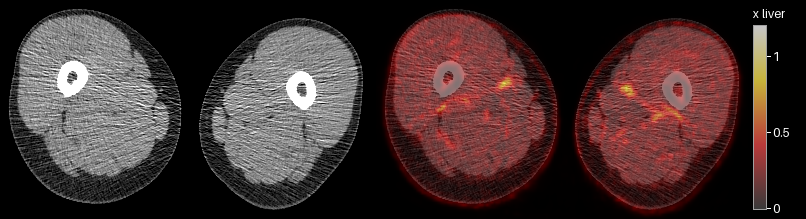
[18F]FDG PET/CT, transverse slice; left: CT; right: fused PET/CT.
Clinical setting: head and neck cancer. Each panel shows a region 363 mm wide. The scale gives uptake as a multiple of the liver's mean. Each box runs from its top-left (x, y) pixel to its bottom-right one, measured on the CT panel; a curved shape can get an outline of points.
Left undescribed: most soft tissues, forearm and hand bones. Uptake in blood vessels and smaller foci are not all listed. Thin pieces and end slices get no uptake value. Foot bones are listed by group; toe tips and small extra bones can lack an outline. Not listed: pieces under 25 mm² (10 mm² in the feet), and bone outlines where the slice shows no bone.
Thighs.
Left femur (286, 71) to (315, 109): mean uptake 0.2 times the liver's. Right femur (57, 60) to (88, 96): mean uptake 0.1 times the liver's.